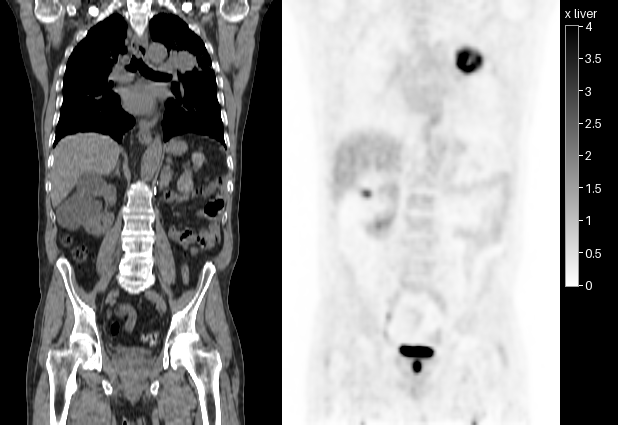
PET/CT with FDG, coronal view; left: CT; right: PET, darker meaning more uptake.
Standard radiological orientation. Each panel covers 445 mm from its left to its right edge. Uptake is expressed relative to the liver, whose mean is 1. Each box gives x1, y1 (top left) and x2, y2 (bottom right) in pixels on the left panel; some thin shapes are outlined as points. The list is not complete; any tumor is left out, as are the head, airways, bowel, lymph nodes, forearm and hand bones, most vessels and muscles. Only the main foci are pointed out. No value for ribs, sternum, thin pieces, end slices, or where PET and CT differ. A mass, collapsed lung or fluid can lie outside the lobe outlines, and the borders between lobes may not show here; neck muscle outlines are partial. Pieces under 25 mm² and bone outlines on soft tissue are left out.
The plane lies in the middle of the trunk.
[{"structure": "right adrenal gland", "location": "x1=113 y1=162 x2=119 y2=177"}, {"structure": "urinary bladder", "location": "x1=116 y1=347 x2=150 y2=361", "uptake": "peak above 4 times the liver's mean, the top of the scale"}, {"structure": "right kidney", "location": "x1=77 y1=181 x2=115 y2=233", "uptake": "mean uptake 0.8 times the liver's"}, {"structure": "liver", "location": "x1=51 y1=134 x2=120 y2=205", "uptake": "mean uptake on this slice 1.0 times the whole liver's mean"}, {"structure": "left lower lobe", "location": "x1=162 y1=75 x2=224 y2=143", "uptake": "mean uptake 0.3 times the liver's"}, {"structure": "right lower lobe", "location": "x1=53 y1=75 x2=134 y2=146", "uptake": "mean uptake 0.2 times the liver's"}, {"structure": "right middle lobe", "location": "x1=64 y1=66 x2=112 y2=90"}, {"structure": "left upper lobe", "location": "outline 159,12 172,12 173,16 178,16 182,22 185,22 189,31 194,31 204,44 213,74 198,74 197,77 187,77 186,80 179,84 178,90 172,90 173,81 179,80 179,72 181,75 188,75 189,72 195,72 196,69 199,72 201,71 202,59 199,52 196,52 195,49 189,49 188,46 170,49 168,52 164,43 160,43 159,40 152,40 149,22 154,16 158,16", "uptake": "mean uptake 0.3 times the liver's"}, {"structure": "right upper lobe", "location": "x1=67 y1=16 x2=126 y2=71", "uptake": "mean uptake 0.2 times the liver's"}, {"structure": "pancreas", "location": "x1=160 y1=172 x2=172 y2=183", "uptake": "mean uptake 0.6 times the liver's"}, {"structure": "stomach", "location": "x1=167 y1=141 x2=187 y2=155", "uptake": "mean uptake 0.7 times the liver's"}, {"structure": "left atrium", "location": "x1=124 y1=84 x2=153 y2=115", "uptake": "mean uptake 0.8 times the liver's"}, {"structure": "aorta", "location": "x1=141 y1=134 x2=161 y2=180 and x1=149 y1=44 x2=166 y2=61", "uptake": "mean uptake 0.7 times the liver's"}, {"structure": "left iliac vein", "location": "x1=145 y1=291 x2=165 y2=311", "uptake": "mean uptake 0.8 times the liver's"}, {"structure": "right iliac vein", "location": "x1=107 y1=291 x2=116 y2=302"}, {"structure": "pulmonary artery", "location": "x1=111 y1=72 x2=131 y2=83 and x1=159 y1=62 x2=172 y2=71", "uptake": "mean uptake 0.7 times the liver's"}, {"structure": "left gluteus medius", "location": "x1=206 y1=278 x2=227 y2=346", "uptake": "mean uptake 0.3 times the liver's"}, {"structure": "right gluteus medius", "location": "x1=41 y1=272 x2=63 y2=352", "uptake": "mean uptake 0.4 times the liver's"}, {"structure": "left gluteus minimus", "location": "x1=196 y1=297 x2=212 y2=346", "uptake": "mean uptake 0.3 times the liver's"}, {"structure": "right gluteus minimus", "location": "outline 65,291 74,309 74,321 64,343 61,343 60,346 53,346 64,327 66,315", "uptake": "mean uptake 0.4 times the liver's"}, {"structure": "left psoas", "location": "x1=155 y1=216 x2=173 y2=290", "uptake": "mean uptake 0.3 times the liver's"}, {"structure": "left iliopsoas", "location": "outline 198,278 200,278 199,290 193,299 190,300 185,308 181,308 180,311 173,311 171,300 178,300 181,294 191,291", "uptake": "mean uptake 0.3 times the liver's"}, {"structure": "right psoas", "location": "x1=97 y1=216 x2=120 y2=290", "uptake": "mean uptake 0.3 times the liver's"}, {"structure": "right iliopsoas", "location": "x1=75 y1=281 x2=95 y2=308", "uptake": "mean uptake 0.3 times the liver's"}, {"structure": "left ilium and acetabulum", "location": "outline 206,262 211,262 215,271 197,306 194,330 198,340 195,343 180,343 179,346 176,346 171,353 175,368 172,368 171,365 163,368 162,359 164,358 165,341 173,316 195,299 200,290", "uptake": "mean uptake 0.4 times the liver's"}, {"structure": "left inferior pubic (ischiopubic) ramus and ischium", "location": "x1=150 y1=381 x2=158 y2=396"}, {"structure": "right ilium and acetabulum", "location": "outline 58,259 66,259 70,269 70,280 74,293 86,306 92,309 101,353 101,368 99,371 97,368 86,368 85,362 91,355 89,347 85,343 72,343 70,340 75,324 75,312 72,300 66,290 64,278 56,265", "uptake": "mean uptake 0.5 times the liver's"}, {"structure": "right inferior pubic (ischiopubic) ramus and ischium", "location": "x1=102 y1=381 x2=111 y2=393"}, {"structure": "sacrum", "location": "x1=119 y1=278 x2=150 y2=293", "uptake": "mean uptake 0.7 times the liver's"}, {"structure": "left clavicle", "location": "x1=182 y1=3 x2=191 y2=11"}, {"structure": "right clavicle", "location": "x1=89 y1=6 x2=97 y2=15"}, {"structure": "left femur", "location": "x1=170 y1=341 x2=221 y2=424", "uptake": "mean uptake 0.2 times the liver's"}, {"structure": "right femur", "location": "x1=46 y1=341 x2=91 y2=424", "uptake": "mean uptake 0.3 times the liver's"}, {"structure": "left humerus", "location": "x1=220 y1=0 x2=248 y2=21", "uptake": "mean uptake 0.1 times the liver's"}, {"structure": "right humerus", "location": "x1=35 y1=0 x2=61 y2=21", "uptake": "mean uptake 0.2 times the liver's"}, {"structure": "left scapula", "location": "x1=202 y1=3 x2=208 y2=11"}, {"structure": "right scapula", "location": "x1=68 y1=6 x2=74 y2=15"}, {"structure": "vertebrae (parts of 8 levels)", "location": "x1=127 y1=0 x2=151 y2=15 and x1=130 y1=16 x2=147 y2=27 and x1=136 y1=28 x2=142 y2=33 and x1=132 y1=181 x2=147 y2=190 and x1=124 y1=191 x2=152 y2=211 and x1=123 y1=216 x2=153 y2=233 and x1=122 y1=237 x2=153 y2=255 and x1=119 y1=256 x2=153 y2=280", "uptake": "mean uptake 0.7 times the liver's"}, {"structure": "right ribs", "location": "outline 114,0 120,0 120,5 118,5 117,8 113,8 112,11 109,12 109,15 106,15 105,18 101,19 101,21 97,21 99,16 102,15 102,12 105,12 111,3 114,2 and x1=124 y1=12 x2=127 y2=18 and x1=77 y1=31 x2=85 y2=40 and x1=65 y1=47 x2=71 y2=55 and x1=59 y1=66 x2=64 y2=74 and x1=56 y1=81 x2=61 y2=90 and x1=56 y1=97 x2=61 y2=105 and x1=53 y1=112 x2=58 y2=124 and x1=49 y1=134 x2=54 y2=146 and x1=48 y1=156 x2=52 y2=168 and x1=46 y1=181 x2=49 y2=190 and x1=50 y1=212 x2=54 y2=221"}, {"structure": "left ribs", "location": "x1=159 y1=0 x2=175 y2=11 and x1=149 y1=12 x2=153 y2=18 and x1=189 y1=25 x2=199 y2=33 and x1=206 y1=44 x2=212 y2=52 and x1=212 y1=62 x2=218 y2=71 and x1=216 y1=78 x2=222 y2=86 and x1=217 y1=94 x2=223 y2=105 and x1=221 y1=112 x2=227 y2=124 and x1=224 y1=134 x2=229 y2=146 and x1=228 y1=156 x2=232 y2=168 and x1=228 y1=181 x2=232 y2=190 and x1=222 y1=212 x2=226 y2=221"}]
On PET there is increased uptake at x1=117 y1=344 x2=151 y2=371, in or next to the urinary bladder (peak above 4 times the liver's mean, the top of the scale). Increased uptake in or close to the right kidney lies at x1=81 y1=191 x2=87 y2=196; peak uptake 2.6 times the liver's mean.
Focal uptake in the left lung field, in or next to the left upper lobe, at x1=173 y1=47 x2=201 y2=74: peak above 4 times the liver's mean, the top of the scale.